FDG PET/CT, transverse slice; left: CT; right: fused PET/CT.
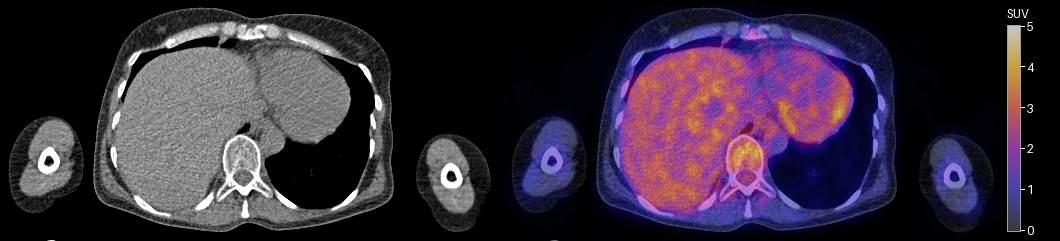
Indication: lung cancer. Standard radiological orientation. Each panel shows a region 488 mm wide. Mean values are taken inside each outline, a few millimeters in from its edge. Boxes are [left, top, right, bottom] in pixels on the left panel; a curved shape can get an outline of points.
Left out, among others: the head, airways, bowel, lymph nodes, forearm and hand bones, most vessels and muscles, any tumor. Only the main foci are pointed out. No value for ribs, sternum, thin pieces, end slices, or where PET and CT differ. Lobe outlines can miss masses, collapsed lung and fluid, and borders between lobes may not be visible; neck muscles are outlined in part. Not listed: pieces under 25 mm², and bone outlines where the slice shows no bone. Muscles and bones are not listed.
Lower chest and upper abdomen.
Anatomy and uptake:
Liver: [117, 46, 255, 208]; SUVmean about 2.6
Left lower lobe: [265, 114, 369, 207]; SUVmean about 0.5
Right lower lobe: [130, 51, 156, 79]
Right middle lobe: [176, 37, 218, 47] and [225, 39, 233, 45]
Left upper lobe: [328, 57, 373, 115]; SUVmean about 0.4
Myocardium: outline 331,71 341,74 352,89 349,116 335,133 321,141 302,142 291,138 277,118 277,105 294,86 308,77; SUVmean about 2.4
Left ventricle: [287, 79, 346, 133]; SUVmean about 2.5
Right ventricle: [261, 51, 330, 102]; SUVmean about 1.9
Aorta: [261, 126, 284, 155]; SUVmean about 1.7
Inferior vena cava: [237, 97, 264, 121]; SUVmean about 2.1